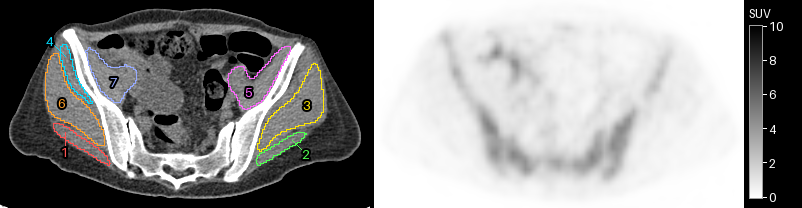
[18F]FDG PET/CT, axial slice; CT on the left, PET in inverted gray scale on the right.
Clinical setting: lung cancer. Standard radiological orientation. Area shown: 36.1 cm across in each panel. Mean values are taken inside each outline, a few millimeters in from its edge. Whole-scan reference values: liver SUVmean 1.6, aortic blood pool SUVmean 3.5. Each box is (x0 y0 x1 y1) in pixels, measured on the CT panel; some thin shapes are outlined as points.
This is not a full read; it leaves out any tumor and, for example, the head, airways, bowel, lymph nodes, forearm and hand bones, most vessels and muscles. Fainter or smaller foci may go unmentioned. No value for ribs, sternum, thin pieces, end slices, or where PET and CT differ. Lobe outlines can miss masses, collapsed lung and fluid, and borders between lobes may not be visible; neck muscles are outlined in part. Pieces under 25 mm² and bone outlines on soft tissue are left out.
The slice passes through the pelvis.
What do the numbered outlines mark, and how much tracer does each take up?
1: right gluteus maximus, SUVmean 0.5
2: left gluteus maximus, SUVmean 0.5
3: left gluteus medius, SUVmean 0.7
4: right gluteus minimus, SUVmean 0.8
5: left iliopsoas, SUVmean 0.9
6: right gluteus medius, SUVmean 0.7
7: right iliopsoas, SUVmean 0.9
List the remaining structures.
Left iliac vein: (227 90 235 102)
Right iliac vein: (130 86 140 95)
Right deep back muscles: (154 178 169 186)
Left gluteus minimus: outline 301,55 309,56 312,63 300,86 283,105 273,108 287,88; SUVmean 0.8
Left hip bone: outline 296,44 304,48 295,61 286,88 264,113 249,163 236,180 225,180 225,173 233,165 231,141 236,123 264,100; SUVmean 3.3
Right hip bone: outline 68,29 75,32 99,91 127,119 130,146 126,171 111,159 99,109 80,83 73,50 64,37; SUVmean 3.1
Sacrum: outline 131,123 140,132 148,153 194,156 209,155 215,150 219,133 229,124 232,126 227,155 229,163 209,177 197,175 176,188 160,174 145,175 140,166 130,162; SUVmean 3.5
There is also increased uptake at (138 61 143 67) (peak SUV 4.3 in this picture), outside the named organs.